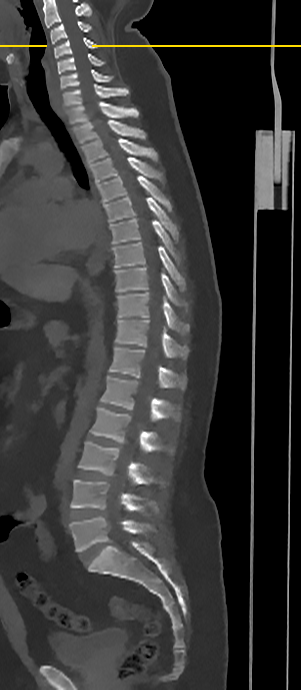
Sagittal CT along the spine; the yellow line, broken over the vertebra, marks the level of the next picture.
Level: C4.
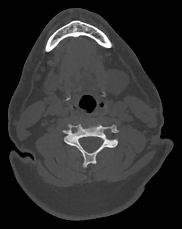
Axial CT, bone window.
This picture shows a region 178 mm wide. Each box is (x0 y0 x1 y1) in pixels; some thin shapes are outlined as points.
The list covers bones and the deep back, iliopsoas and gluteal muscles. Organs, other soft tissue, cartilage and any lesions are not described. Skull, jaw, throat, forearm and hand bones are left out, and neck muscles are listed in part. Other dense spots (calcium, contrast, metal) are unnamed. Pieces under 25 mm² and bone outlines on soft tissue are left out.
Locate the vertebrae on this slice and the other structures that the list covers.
Labeled structures:
- C4 vertebra: (61 121 103 137) and outline 65,138 77,139 81,149 89,156 92,156 104,144 115,142 118,144 115,147 104,147 97,154 97,167 89,163 82,169 84,156 77,147 64,144 62,141
- Part of C5: (108 138 115 141)